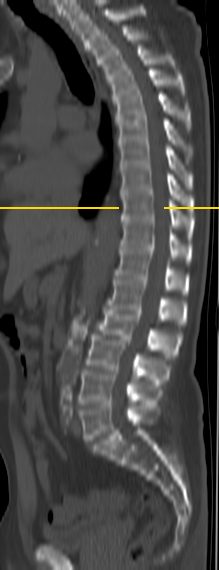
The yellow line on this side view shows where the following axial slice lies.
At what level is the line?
The slice is at T10.
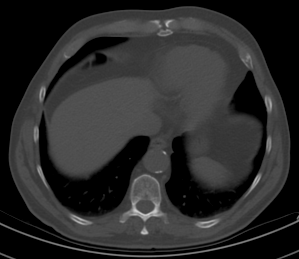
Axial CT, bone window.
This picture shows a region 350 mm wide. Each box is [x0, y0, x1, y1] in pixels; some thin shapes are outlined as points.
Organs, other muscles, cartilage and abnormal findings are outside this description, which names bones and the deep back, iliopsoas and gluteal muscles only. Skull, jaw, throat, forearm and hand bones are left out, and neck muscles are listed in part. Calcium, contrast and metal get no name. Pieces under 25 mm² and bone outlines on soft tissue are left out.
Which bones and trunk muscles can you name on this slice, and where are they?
Part of T9: [141, 228, 147, 234]. T10 vertebra: [119, 175, 166, 222]. Left 7th rib: [265, 97, 271, 113]. Left 8th rib at [266, 137, 270, 153]. Left 9th rib: [245, 174, 260, 197]. The left 10th rib is at [195, 219, 218, 227]. The right 7th rib is at [39, 87, 44, 103]. Right 8th rib: [34, 127, 37, 142]. Right 9th rib: [37, 166, 47, 188]. The right 10th rib is at [70, 214, 92, 225]. The sternum is at [157, 28, 169, 35]. The left deep back muscles are at [149, 220, 189, 235]. The right deep back muscles are at [98, 219, 140, 234].